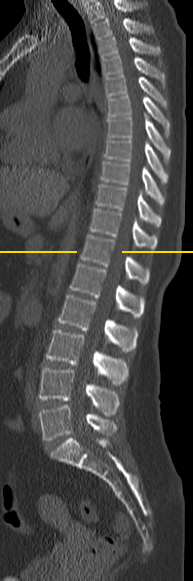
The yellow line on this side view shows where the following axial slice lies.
The slice is at T12.
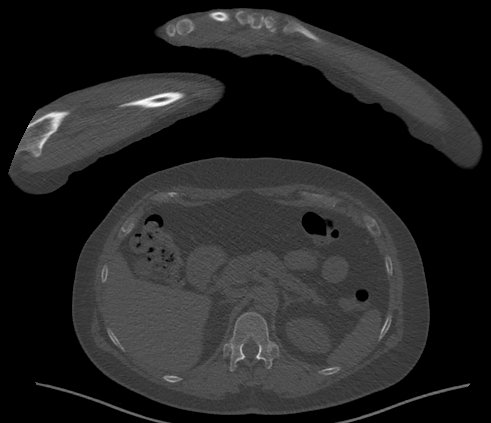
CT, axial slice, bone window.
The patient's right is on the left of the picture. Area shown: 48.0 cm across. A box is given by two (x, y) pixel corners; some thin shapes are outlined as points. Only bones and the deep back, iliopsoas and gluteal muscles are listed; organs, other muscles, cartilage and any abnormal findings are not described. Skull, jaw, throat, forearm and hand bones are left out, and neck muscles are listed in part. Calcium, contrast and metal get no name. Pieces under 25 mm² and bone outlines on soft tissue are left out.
Labeled structures:
T12 vertebra: (229, 312)-(271, 371)
Left 8th rib: (368, 218)-(379, 232)
Left 9th rib: (385, 256)-(391, 272)
Left 10th rib: (380, 315)-(391, 339)
Left 11th rib: (320, 366)-(341, 374)
Left 12th rib: (271, 344)-(278, 354)
Right 8th rib: (121, 224)-(130, 234)
Right 9th rib: (101, 264)-(107, 282)
Right 10th rib: (108, 327)-(123, 349)
Right 11th rib: (163, 375)-(180, 382)
Right 12th rib: (224, 344)-(229, 354)
Left deep back muscles: (257, 363)-(316, 394)
Right deep back muscles: (188, 364)-(245, 394)